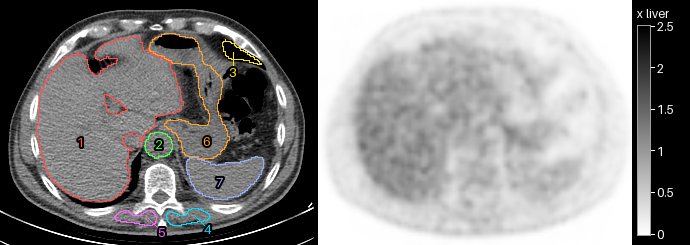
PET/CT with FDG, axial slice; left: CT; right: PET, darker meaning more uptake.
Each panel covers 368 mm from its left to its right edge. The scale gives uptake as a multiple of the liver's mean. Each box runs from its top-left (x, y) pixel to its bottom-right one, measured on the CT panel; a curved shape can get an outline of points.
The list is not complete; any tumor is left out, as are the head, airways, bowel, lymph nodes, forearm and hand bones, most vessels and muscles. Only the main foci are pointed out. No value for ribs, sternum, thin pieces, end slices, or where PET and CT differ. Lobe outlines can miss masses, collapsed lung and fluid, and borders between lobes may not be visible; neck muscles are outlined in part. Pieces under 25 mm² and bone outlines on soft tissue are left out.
Lower chest and upper abdomen.
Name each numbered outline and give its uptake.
1: liver, here 1.0 times the whole liver's mean
2: aorta, mean uptake 0.8 times the liver's
3: left upper lobe
4: left deep back muscles, mean uptake 0.4 times the liver's
5: right deep back muscles, mean uptake 0.5 times the liver's
6: stomach, mean uptake 0.7 times the liver's
7: spleen, mean uptake 0.7 times the liver's
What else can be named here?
Right lower lobe: outline (138, 156) (137, 182) (128, 195) (112, 204) (102, 206) (82, 204) (84, 202) (110, 203) (128, 191) (132, 179) (132, 162)
Inferior vena cava: (123, 134) to (140, 149)
Portal and splenic vein: (108, 100) to (119, 111)
Vertebrae (parts of two levels): (133, 164) to (183, 214) and (158, 220) to (165, 227); mean uptake 0.7 times the liver's
Right ribs: (49, 46) to (67, 67) and (30, 97) to (37, 120) and (31, 138) to (38, 157) and (43, 177) to (60, 199) and (87, 207) to (114, 214)
Left ribs: (246, 45) to (260, 58) and (276, 86) to (285, 107) and (278, 125) to (284, 145) and (263, 164) to (278, 189) and (211, 205) to (240, 213)